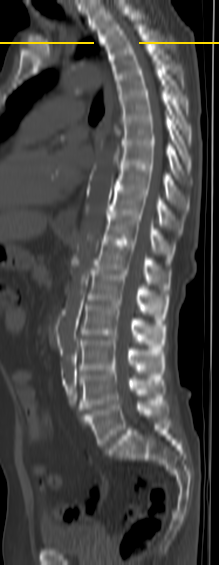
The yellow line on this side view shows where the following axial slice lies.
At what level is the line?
The slice is at T3.
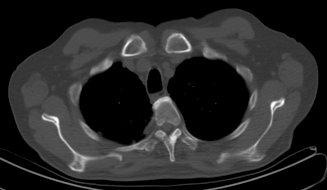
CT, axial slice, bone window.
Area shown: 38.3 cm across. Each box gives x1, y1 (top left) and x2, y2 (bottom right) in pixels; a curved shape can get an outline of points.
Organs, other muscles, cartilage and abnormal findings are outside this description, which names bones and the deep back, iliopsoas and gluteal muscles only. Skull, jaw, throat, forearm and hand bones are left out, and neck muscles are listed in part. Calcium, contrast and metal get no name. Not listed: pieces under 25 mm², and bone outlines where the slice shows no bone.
[{"structure": "part of T2", "location": "x1=156 y1=97 x2=168 y2=102"}, {"structure": "T3 vertebra", "location": "x1=155 y1=100 x2=179 y2=125 and x1=155 y1=133 x2=176 y2=161"}, {"structure": "part of T4", "location": "x1=182 y1=138 x2=195 y2=148 and x1=169 y1=129 x2=180 y2=138 and x1=145 y1=141 x2=156 y2=150 and x1=157 y1=131 x2=165 y2=136"}, {"structure": "left 1st rib", "location": "x1=201 y1=41 x2=226 y2=60"}, {"structure": "left 2nd rib", "location": "x1=237 y1=66 x2=252 y2=80"}, {"structure": "left 3rd rib", "location": "x1=249 y1=91 x2=256 y2=109"}, {"structure": "left 4th rib", "location": "x1=228 y1=120 x2=248 y2=139 and x1=182 y1=125 x2=196 y2=141"}, {"structure": "right 1st rib", "location": "x1=90 y1=59 x2=111 y2=75"}, {"structure": "right 2nd rib", "location": "x1=70 y1=84 x2=80 y2=104"}, {"structure": "right 3rd rib", "location": "x1=80 y1=122 x2=98 y2=140"}, {"structure": "right 4th rib", "location": "x1=122 y1=134 x2=152 y2=151"}, {"structure": "left clavicle", "location": "x1=166 y1=33 x2=192 y2=52"}, {"structure": "right clavicle", "location": "x1=120 y1=36 x2=145 y2=56"}, {"structure": "left scapula", "location": "outline 280,98 284,99 284,103 274,111 271,125 258,143 262,157 259,160 249,160 233,155 219,161 223,152 232,153 245,149 259,138 270,121 270,103"}, {"structure": "right scapula", "location": "outline 44,113 58,117 63,137 78,152 98,156 113,151 118,152 120,158 110,156 96,159 89,161 82,171 72,169 72,154 60,138 55,125 42,118"}, {"structure": "left deep back muscles", "location": "x1=175 y1=142 x2=192 y2=157"}, {"structure": "right deep back muscles", "location": "x1=145 y1=143 x2=166 y2=158"}]